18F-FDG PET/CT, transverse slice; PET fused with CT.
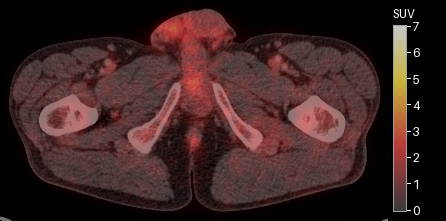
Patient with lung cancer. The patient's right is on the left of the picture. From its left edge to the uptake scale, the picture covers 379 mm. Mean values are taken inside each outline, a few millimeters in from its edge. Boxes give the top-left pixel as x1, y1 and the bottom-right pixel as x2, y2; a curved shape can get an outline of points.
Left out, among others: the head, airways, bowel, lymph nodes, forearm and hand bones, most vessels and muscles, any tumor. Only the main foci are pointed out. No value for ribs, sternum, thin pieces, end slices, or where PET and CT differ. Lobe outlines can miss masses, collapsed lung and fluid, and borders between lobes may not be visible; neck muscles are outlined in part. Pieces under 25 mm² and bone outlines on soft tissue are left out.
Pelvis.
The left gluteus maximus is at x1=216 y1=153 x2=347 y2=199, SUVmean 0.6. Right gluteus maximus x1=45 y1=148 x2=167 y2=196: SUVmean 0.5. Right iliopsoas: x1=77 y1=88 x2=85 y2=95. The left inferior pubic (ischiopubic) ramus and ischium are at outline 213,83 222,88 233,112 261,134 261,141 255,149 246,146 234,132 214,95, SUVmean 1.4. The right inferior pubic (ischiopubic) ramus and ischium are at outline 177,82 179,95 172,110 149,152 140,152 131,144 128,133 150,122 159,113 171,87, SUVmean 1.4. Left femur, x1=288 y1=96 x2=345 y2=142, SUVmean 1.3. The right femur is at x1=39 y1=95 x2=96 y2=135, SUVmean 1.1.